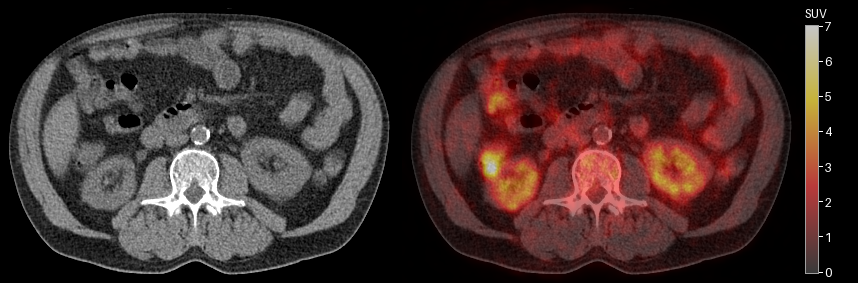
PET/CT with FDG, axial view; left: CT; right: fused PET/CT.
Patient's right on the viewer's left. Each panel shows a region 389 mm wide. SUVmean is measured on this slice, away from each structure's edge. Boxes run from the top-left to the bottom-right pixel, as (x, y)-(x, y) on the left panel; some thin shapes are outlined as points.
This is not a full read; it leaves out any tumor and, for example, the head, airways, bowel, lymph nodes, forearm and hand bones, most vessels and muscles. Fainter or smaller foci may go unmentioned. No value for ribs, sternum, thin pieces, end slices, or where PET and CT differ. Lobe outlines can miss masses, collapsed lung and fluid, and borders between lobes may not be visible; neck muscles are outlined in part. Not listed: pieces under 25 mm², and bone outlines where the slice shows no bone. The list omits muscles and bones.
Abdominal level.
The left kidney is at (242, 137)-(310, 195), SUVmean 3.2. The right kidney is at (82, 157)-(135, 208), SUVmean 3.2. Liver at (43, 99)-(78, 173). Aorta, (190, 125)-(209, 144), SUVmean 1.6. The inferior vena cava is at (167, 134)-(187, 145).
Increased uptake in or close to the left kidney lies at (252, 152)-(260, 162), (252, 169)-(264, 184) and (266, 184)-(275, 192); brightest of these: peak SUV 5.0 in this picture. Increased uptake in or close to the right kidney lies at (80, 153)-(98, 177), (99, 183)-(106, 190) and (126, 173)-(132, 183); highest among them: peak above SUV 7, the top of the scale.
There is increased uptake at (90, 96)-(98, 106) (peak SUV 4.3 in this picture).